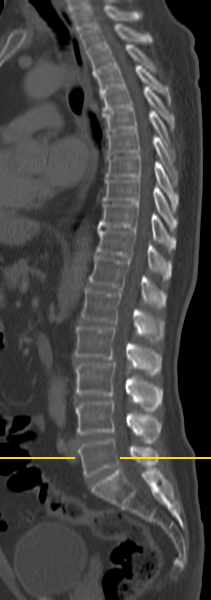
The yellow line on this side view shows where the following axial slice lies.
The line runs through the body of L5.
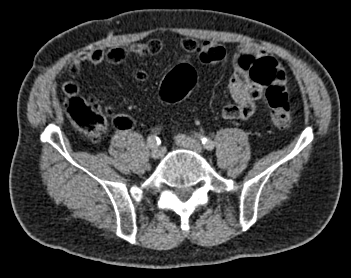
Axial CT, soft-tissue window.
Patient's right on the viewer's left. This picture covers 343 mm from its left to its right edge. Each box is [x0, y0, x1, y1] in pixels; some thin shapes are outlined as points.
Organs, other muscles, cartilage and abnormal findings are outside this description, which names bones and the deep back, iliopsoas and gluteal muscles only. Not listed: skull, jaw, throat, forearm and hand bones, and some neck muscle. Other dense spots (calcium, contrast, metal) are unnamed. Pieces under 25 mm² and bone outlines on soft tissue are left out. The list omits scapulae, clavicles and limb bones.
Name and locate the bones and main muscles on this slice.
| Structure | Location |
|---|---|
| L5 vertebra | outline 176,150 196,153 217,175 232,181 230,189 208,189 205,192 204,203 197,205 187,218 187,229 182,228 179,214 173,209 162,208 163,198 170,193 184,204 205,186 205,180 202,178 189,186 170,186 164,181 159,181 156,186 143,186 165,156 |
| left hip bone | outline 307,127 312,129 312,140 262,184 255,221 243,231 240,225 243,184 286,156 |
| right hip bone | outline 48,124 58,125 65,149 86,169 105,181 124,184 135,213 135,243 117,235 116,210 99,182 40,138 |
| sacrum | [130, 186, 142, 200] |
| left deep back muscles | [193, 209, 235, 243] |
| right deep back muscles | [140, 209, 179, 248] |
| left gluteus medius | [259, 149, 310, 212] |
| right gluteus medius | [40, 145, 113, 226] |
| left psoas | [214, 129, 247, 171] |
| left iliacus | [248, 159, 267, 175] |
| right iliopsoas | [71, 132, 147, 178] |